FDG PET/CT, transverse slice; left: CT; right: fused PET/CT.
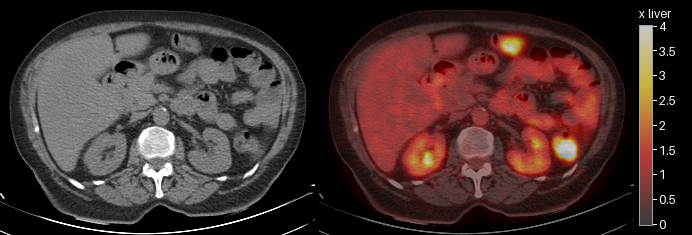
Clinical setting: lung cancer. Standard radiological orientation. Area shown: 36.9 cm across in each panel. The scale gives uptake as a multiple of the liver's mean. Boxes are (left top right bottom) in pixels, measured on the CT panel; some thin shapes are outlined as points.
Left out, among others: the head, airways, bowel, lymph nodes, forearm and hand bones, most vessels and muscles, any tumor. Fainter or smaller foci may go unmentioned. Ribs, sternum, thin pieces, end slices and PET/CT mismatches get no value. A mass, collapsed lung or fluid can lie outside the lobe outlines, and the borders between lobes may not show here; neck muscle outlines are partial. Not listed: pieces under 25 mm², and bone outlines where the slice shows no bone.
The slice passes through the abdomen.
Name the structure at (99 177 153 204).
Right paraspinal muscles, about 0.4 x liver.
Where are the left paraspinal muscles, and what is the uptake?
At (163 172 211 202); about 0.3 x liver.
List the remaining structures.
Right psoas muscle: (129 146 137 164)
Pancreas: (124 73 154 109); about 0.8 x liver
Left kidney: (188 128 231 173); about 1.8 x liver
Aorta: (154 107 169 124); about 0.9 x liver
Left ribs: (244 164 257 177) and (217 176 226 180)
Right kidney: (84 133 126 175); about 1.9 x liver
Liver: (37 33 150 171); mean uptake on this slice 1.0 times the whole liver's mean
Vertebrae (parts of two levels): (137 126 173 157) and (165 163 171 173) and (142 164 147 174) and outline 163,169 165,169 168,174 163,175 160,179 159,187 162,195 158,197 156,195 157,188 155,181 146,173 148,170 157,173
Right ribs: (69 179 82 188) and (93 181 103 184)
Left psoas muscle: (176 142 182 159)
IVC: (131 111 145 120)
Stomach with its contents: (148 51 179 74); about 1.1 x liver; within 1 cm of its outline or inside it: up to 2.0 x liver
Increased uptake in or close to the left kidney lies at (196 158 205 170), (213 139 222 148) and (216 158 223 165); brightest of these: up to 3.1 x liver. On PET there is increased uptake at (90 153 99 167) and (102 150 114 167), in or next to the right kidney (highest among them: peak above the display maximum of 4 x liver).
Further areas of uptake in the abdomen or pelvis: (234 137 257 161) and (181 37 203 55); highest among them: peak above the display maximum of 4 x liver.